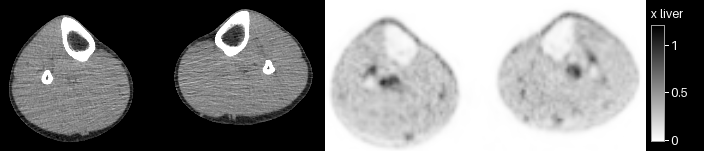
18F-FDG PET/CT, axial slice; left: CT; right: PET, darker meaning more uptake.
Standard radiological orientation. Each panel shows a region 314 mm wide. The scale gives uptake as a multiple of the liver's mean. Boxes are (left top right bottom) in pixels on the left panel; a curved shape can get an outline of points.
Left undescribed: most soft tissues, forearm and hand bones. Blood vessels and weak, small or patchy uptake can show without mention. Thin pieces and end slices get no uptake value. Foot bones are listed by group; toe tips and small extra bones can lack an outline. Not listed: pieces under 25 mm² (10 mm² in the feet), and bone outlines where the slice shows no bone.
The slice passes through the lower legs.
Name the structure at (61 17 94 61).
Right tibia, mean uptake 0.1 times the liver's.
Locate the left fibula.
At (263 60 273 74).
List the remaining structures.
Right fibula: (41 70 52 84)
Left tibia: (215 11 249 56); mean uptake 0.1 times the liver's